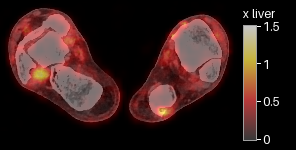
PET/CT with FDG, transverse slice; PET fused with CT.
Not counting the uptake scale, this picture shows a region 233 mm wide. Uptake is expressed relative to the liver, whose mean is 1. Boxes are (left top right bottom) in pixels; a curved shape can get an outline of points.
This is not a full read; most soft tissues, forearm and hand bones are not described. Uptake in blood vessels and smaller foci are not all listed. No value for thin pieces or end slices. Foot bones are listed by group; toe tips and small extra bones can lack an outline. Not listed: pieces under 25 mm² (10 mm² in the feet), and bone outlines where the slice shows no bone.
The slice passes through the ankles or feet.
Left fibula, (200 58 221 82), about 0.1 x liver. Right fibula (16 47 36 82): about 0.1 x liver. Left tibia, (172 18 222 71), about 0.1 x liver. Right tibia, outline 49,15 59,15 67,21 68,29 64,39 48,28 43,29 22,48 19,46 22,38, about 0.2 x liver. Left tarsal bones, (148 86 174 115), about 0.2 x liver away from the focus. Right tarsal bones (23 29 102 109): about 0.1 x liver.
A focus of increased uptake lies in the right ankle or foot, next to the right tarsal bones, at (33 69 47 79); up to 1.2 x liver. A focus of increased uptake lies in the left tarsal bones, at (159 109 167 114); up to 1.1 x liver. Blood vessels and other physiologic uptake can look like this, as can disease.